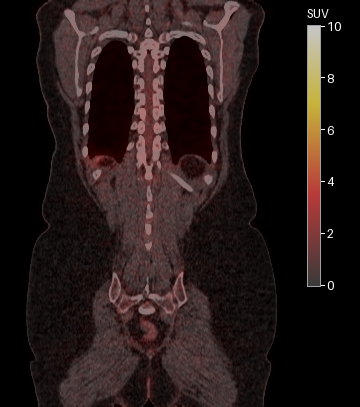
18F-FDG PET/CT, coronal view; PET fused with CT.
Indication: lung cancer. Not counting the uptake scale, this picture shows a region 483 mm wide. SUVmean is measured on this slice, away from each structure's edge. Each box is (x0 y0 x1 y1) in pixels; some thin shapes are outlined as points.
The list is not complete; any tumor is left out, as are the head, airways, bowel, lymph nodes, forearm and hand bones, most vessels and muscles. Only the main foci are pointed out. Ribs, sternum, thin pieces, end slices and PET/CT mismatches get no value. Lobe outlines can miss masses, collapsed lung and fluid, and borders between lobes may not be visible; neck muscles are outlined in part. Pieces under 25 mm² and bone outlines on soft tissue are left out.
The plane lies in the back part of the trunk.
The left lower lobe is at (164 38 210 160), SUVmean about 0.5. The right lower lobe is at (88 62 132 158), SUVmean about 0.5. Right upper lobe, (96 43 129 67), SUVmean about 0.5. The left deep back muscles are at (150 161 191 292) and (150 0 168 38), SUVmean about 0.6. The right deep back muscles are at (100 169 146 293) and (126 4 144 40), SUVmean about 0.6. Left gluteus maximus (163 287 229 406): SUVmean about 0.5. Right gluteus maximus (65 281 134 406): SUVmean about 0.5. The left ilium is at (173 272 185 305), SUVmean about 1.0. Right ilium, (109 272 119 301), SUVmean about 0.9. Sacrum, outline 145,285 148,285 146,288 149,294 157,294 160,298 168,293 170,294 171,303 174,306 171,314 147,297 145,292 138,303 133,303 125,312 119,310 117,304 120,303 122,294 133,298 142,293 and (138 304 154 314), SUVmean about 0.9. Left scapula, outline 226,2 236,2 237,7 229,15 220,32 222,41 222,98 219,100 219,53 221,41 218,32 212,27 204,25 204,21 208,24 217,24 225,12 224,4, SUVmean about 0.8. Right scapula at outline 66,9 72,11 77,29 85,34 80,39 77,51 77,85 80,88 80,95 76,93 75,83 75,56 78,34 65,16 and (87 26 97 35). Vertebrae (parts of 16 levels), (145 6 148 10) and (145 19 149 23) and (145 28 151 37) and (160 32 167 42) and (129 34 135 42) and (140 39 158 50) and (133 51 146 63) and (150 51 163 61) and (153 60 159 72) and (137 62 143 70) and (139 79 143 87) and (153 79 157 91) and (139 94 144 104) and (152 94 158 104) and (139 109 144 117) and (153 109 158 119) and (137 122 144 132) and (153 124 159 132) and (135 135 144 158) and (152 137 160 158) and (136 159 140 166) and (157 161 160 168) and (144 163 151 179) and (147 188 151 200) and (145 204 151 217) and (145 225 149 233) and (145 244 151 248), SUVmean about 1.2. The right ribs are at (100 30 127 40) and (92 47 100 57) and (128 47 133 53) and (132 60 137 68) and (87 64 94 74) and (133 75 138 83) and (86 83 91 95) and (134 90 138 98) and (86 101 89 112) and (134 103 138 113) and (131 122 136 128) and (84 124 87 134) and (126 143 133 149) and (83 146 87 155) and (93 169 100 177). The left ribs are at (168 30 203 42) and (163 47 168 53) and (201 49 209 59) and (160 60 165 68) and (206 66 212 78) and (158 75 162 85) and (208 84 212 98) and (158 88 162 98) and (208 105 214 115) and (160 105 163 115) and (160 122 164 130) and (211 128 214 138) and (162 143 167 147) and (212 150 215 160) and (204 174 211 183) and (177 178 189 188).